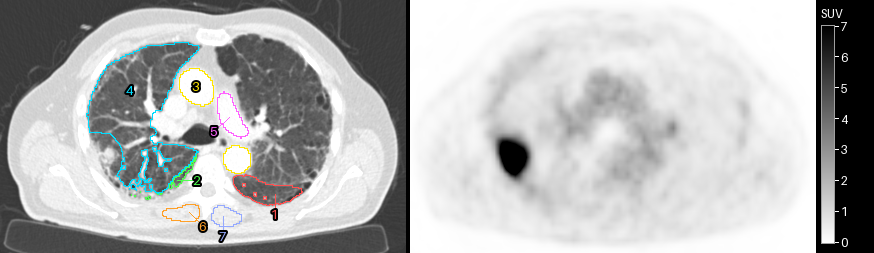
PET/CT with FDG, axial view (lung window); left: CT; right: PET, darker meaning more uptake.
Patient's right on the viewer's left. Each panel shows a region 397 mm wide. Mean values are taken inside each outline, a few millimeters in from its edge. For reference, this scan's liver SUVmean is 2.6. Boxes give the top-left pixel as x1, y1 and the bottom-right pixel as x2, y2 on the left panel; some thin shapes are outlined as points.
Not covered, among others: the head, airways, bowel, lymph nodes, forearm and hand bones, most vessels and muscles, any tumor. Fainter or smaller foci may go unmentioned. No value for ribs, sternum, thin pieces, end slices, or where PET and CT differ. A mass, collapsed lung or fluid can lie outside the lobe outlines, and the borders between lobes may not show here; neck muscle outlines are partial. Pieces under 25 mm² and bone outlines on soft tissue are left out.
Thoracic level.
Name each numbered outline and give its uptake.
1: lower lobe of the left lung, mean SUV 0.8, well below the liver
2: lower lobe of the right lung
3: aorta, mean SUV 2.3, similar to the liver
4: upper lobe of the right lung, mean SUV 0.9, well below the liver
5: pulmonary artery, mean SUV 1.9, below the liver
6: right paraspinal muscles, mean SUV 1.0
7: left paraspinal muscles, mean SUV 0.9
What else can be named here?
Upper lobe of the left lung: x1=216 y1=34 x2=332 y2=190; mean SUV 0.7, well below the liver
Left scapula: outline 352,166 356,166 361,173 346,179 336,194 326,203 298,218 296,217 303,209 315,207 332,195
Right scapula: outline 55,165 60,165 65,169 75,188 85,199 107,212 116,213 116,216 113,217 81,199 65,177 51,172 50,168
Sternum: x1=197 y1=29 x2=228 y2=45
Vertebrae (parts of two levels): x1=174 y1=156 x2=238 y2=209 and x1=203 y1=207 x2=210 y2=216; mean SUV 2.0
Right ribs: x1=91 y1=51 x2=113 y2=78 and x1=77 y1=96 x2=85 y2=115 and x1=79 y1=127 x2=88 y2=152 and outline 92,170 116,191 120,199 138,206 125,206 111,198 97,183 92,175
Left ribs: x1=300 y1=50 x2=319 y2=73 and x1=333 y1=91 x2=341 y2=112 and x1=331 y1=131 x2=338 y2=155 and x1=306 y1=173 x2=325 y2=200 and x1=225 y1=179 x2=233 y2=191
Focal uptake in the chest, right of the midline, next to the upper lobe of the right lung and a right rib, at x1=86 y1=136 x2=119 y2=179: peak above the display maximum of SUV 7.